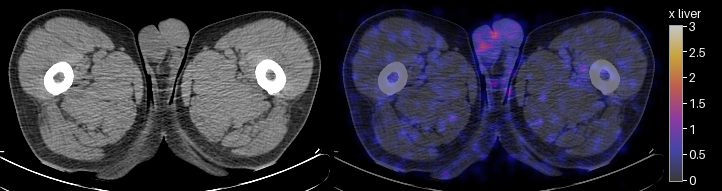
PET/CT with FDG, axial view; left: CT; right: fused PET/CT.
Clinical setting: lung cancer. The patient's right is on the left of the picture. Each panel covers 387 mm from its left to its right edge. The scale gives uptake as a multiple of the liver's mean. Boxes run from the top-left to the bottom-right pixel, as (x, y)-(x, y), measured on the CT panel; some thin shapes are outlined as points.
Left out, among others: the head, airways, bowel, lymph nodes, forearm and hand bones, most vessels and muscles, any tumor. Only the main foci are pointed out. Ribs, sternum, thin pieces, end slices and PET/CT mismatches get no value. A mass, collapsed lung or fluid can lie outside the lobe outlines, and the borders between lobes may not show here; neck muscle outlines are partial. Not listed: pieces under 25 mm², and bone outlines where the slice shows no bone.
Upper thighs.
Anatomy and uptake:
Left gluteus maximus: (247, 106)-(286, 152); mean uptake 0.2 times the liver's
Right gluteus maximus: (41, 110)-(99, 158); mean uptake 0.2 times the liver's
Left femur: (255, 60)-(285, 94); mean uptake 0.3 times the liver's
Right femur: (44, 62)-(73, 95); mean uptake 0.3 times the liver's